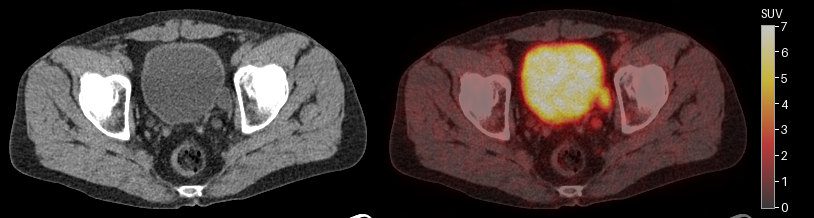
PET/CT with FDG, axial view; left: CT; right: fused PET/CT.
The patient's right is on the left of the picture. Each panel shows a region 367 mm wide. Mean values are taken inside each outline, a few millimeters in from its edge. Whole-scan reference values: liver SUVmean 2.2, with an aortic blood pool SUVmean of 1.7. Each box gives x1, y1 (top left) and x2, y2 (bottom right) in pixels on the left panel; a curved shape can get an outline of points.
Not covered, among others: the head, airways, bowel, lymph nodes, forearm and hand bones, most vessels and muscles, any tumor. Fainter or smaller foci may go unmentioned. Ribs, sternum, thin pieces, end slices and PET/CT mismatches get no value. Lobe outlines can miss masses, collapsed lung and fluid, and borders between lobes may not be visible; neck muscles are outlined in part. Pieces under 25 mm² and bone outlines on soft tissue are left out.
Pelvic level.
| Structure | Location | Uptake |
|---|---|---|
| urinary bladder | x1=142 y1=43 x2=224 y2=122 | peak above SUV 7, the top of the scale |
| left external iliac or femoral artery | x1=241 y1=43 x2=250 y2=53 | - |
| right external iliac or femoral artery | x1=111 y1=51 x2=121 y2=59 | - |
| left external iliac or femoral vein | x1=231 y1=51 x2=241 y2=63 | - |
| right external iliac or femoral vein | x1=121 y1=55 x2=132 y2=71 | - |
| left gluteus maximus | outline 331,124 337,124 338,140 326,156 274,168 241,190 214,190 217,181 228,171 256,152 | SUVmean 0.6 |
| right gluteus maximus | outline 33,132 60,143 123,158 160,183 167,196 160,200 148,199 51,167 37,154 | SUVmean 0.6 |
| left gluteus medius | x1=276 y1=61 x2=338 y2=137 | SUVmean 0.7 |
| right gluteus medius | x1=25 y1=77 x2=72 y2=142 | SUVmean 0.8 |
| left gluteus minimus | outline 304,60 310,61 309,91 292,114 273,127 293,91 299,66 | SUVmean 0.8 |
| right gluteus minimus | outline 57,78 63,80 67,93 93,124 95,131 74,123 57,105 54,99 | SUVmean 0.8 |
| left iliopsoas | x1=244 y1=37 x2=298 y2=63 | SUVmean 0.8 |
| right iliopsoas | x1=65 y1=49 x2=120 y2=74 | SUVmean 0.8 |
| left ilium and acetabulum | x1=234 y1=64 x2=287 y2=133 | SUVmean 0.8 |
| right ilium and acetabulum | x1=79 y1=74 x2=130 y2=139 | SUVmean 0.8 |
| coccyx or lowest sacrum | x1=177 y1=186 x2=203 y2=196 | - |